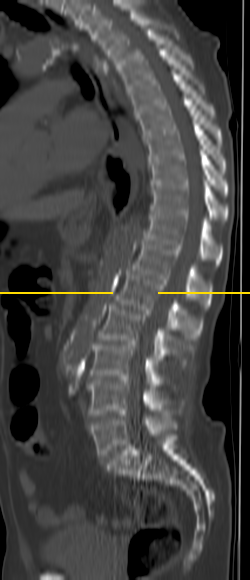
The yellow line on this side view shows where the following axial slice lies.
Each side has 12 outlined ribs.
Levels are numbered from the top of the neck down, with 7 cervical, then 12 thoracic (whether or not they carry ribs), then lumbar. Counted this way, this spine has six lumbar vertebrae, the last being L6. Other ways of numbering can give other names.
The line crosses the L2 vertebral body.
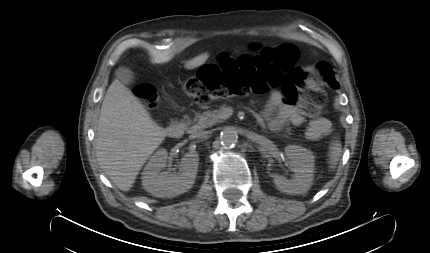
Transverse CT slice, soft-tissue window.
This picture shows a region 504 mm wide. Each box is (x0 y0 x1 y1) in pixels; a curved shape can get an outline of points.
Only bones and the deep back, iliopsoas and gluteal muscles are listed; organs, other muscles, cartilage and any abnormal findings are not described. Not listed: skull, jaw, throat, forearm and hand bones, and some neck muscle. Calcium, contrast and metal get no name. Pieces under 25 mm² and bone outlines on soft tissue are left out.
Part of L1: outline 224,205 232,210 241,206 246,209 246,211 239,213 235,217 233,230 230,229 230,219 228,215 221,212. L2 vertebra: (213 152 251 213). Left 10th rib: (347 115 352 122). The left 11th rib is at (343 150 349 163). The left 12th rib is at (313 190 327 200). Right 9th rib: (94 89 99 100). The right 10th rib is at (88 130 92 139). Right 11th rib at (100 175 109 186). The right 12th rib is at (135 202 150 210). The left humerus is at (390 155 413 177). The right humerus is at (23 166 42 186). Left deep back muscles at (239 203 298 230). The right deep back muscles are at (159 207 225 230). Left psoas at (254 179 259 193). Right psoas at (200 177 210 196).